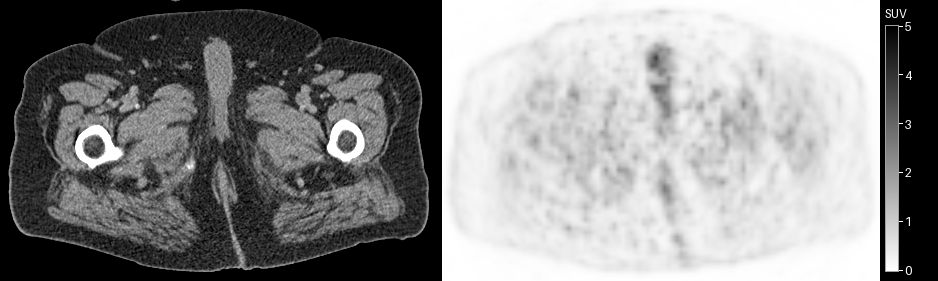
18F-FDG PET/CT, axial view; left: CT; right: PET, darker meaning more uptake.
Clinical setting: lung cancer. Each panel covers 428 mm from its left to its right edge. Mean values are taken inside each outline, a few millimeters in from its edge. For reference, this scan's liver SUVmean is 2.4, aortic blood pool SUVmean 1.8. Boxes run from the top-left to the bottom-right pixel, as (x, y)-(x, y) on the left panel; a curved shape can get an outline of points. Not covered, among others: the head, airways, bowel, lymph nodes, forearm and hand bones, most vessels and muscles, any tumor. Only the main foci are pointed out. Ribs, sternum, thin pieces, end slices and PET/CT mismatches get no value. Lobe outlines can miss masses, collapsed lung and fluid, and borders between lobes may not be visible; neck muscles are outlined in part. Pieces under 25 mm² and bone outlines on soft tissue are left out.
Upper thighs.
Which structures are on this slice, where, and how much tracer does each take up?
Outlined structures:
Left gluteus maximus: (279, 178)-(394, 238); SUVmean 0.5
Right gluteus maximus: (55, 182)-(194, 248); SUVmean 0.6
Right ischium: (187, 161)-(192, 167)
Left femur: (327, 119)-(364, 161); SUVmean 1.1
Right femur: (75, 125)-(122, 167); SUVmean 0.9